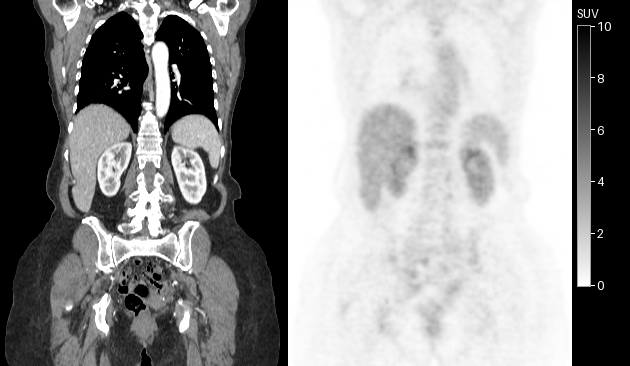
FDG PET/CT, coronal reformat; CT on the left, PET in inverted gray scale on the right.
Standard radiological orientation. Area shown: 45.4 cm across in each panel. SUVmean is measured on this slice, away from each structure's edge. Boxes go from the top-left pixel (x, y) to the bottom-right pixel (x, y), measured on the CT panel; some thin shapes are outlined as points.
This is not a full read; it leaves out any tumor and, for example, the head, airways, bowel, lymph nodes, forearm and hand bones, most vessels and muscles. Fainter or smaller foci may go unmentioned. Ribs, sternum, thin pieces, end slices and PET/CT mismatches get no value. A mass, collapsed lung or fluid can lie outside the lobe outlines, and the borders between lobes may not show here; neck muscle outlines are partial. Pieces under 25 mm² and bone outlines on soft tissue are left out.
The plane lies in the back part of the trunk.
| Structure | Location | Uptake |
|---|---|---|
| left kidney | (171, 146) to (205, 204) | SUVmean 3.4 |
| right kidney | (97, 143) to (131, 196) | SUVmean 3.5 |
| liver | (69, 105) to (129, 211) | SUVmean 2.9 |
| left lower lobe | (164, 68) to (217, 130) | SUVmean 0.7 |
| right lower lobe | (75, 51) to (147, 130) | SUVmean 0.7 |
| left upper lobe | (156, 15) to (210, 70) | SUVmean 0.5 |
| right upper lobe | (81, 13) to (142, 68) | SUVmean 0.6 |
| spleen | (171, 114) to (219, 168) | SUVmean 2.2 |
| aorta | (151, 41) to (169, 117) | SUVmean 2.3 |
| pulmonary artery | (173, 66) to (179, 76) | - |
| left gluteus maximus | (200, 257) to (236, 365) | SUVmean 0.6 |
| right gluteus maximus | (52, 253) to (83, 307) and (53, 313) to (77, 363) | SUVmean 0.6 |
| left gluteus medius | (192, 229) to (211, 269) | SUVmean 0.7 |
| right gluteus medius | (73, 223) to (96, 273) | SUVmean 0.7 |
| left psoas | (163, 156) to (171, 183) | - |
| right psoas | (125, 160) to (135, 190) | - |
| left ilium | (175, 221) to (199, 271) | SUVmean 1.7 |
| left ischium | (179, 310) to (188, 331) | SUVmean 0.8 |
| left hip bone | (178, 298) to (182, 305) | - |
| right ilium | outline (87, 216) (93, 216) (103, 232) (110, 236) (109, 247) (113, 266) (110, 266) (106, 271) (97, 266) (99, 242) (92, 227) (86, 222) (82, 222) (83, 218) | SUVmean 1.5 |
| right hip bone | (92, 293) to (109, 333) | SUVmean 1.2 |
| sacrum | (111, 233) to (179, 264) | SUVmean 1.6 |
| left clavicle | (189, 0) to (202, 8) | - |
| right clavicle | (92, 0) to (102, 3) | - |
| right femur | (67, 306) to (70, 309) | - |
| left humerus | (216, 0) to (237, 18) | SUVmean 0.6 |
| right humerus | (53, 0) to (77, 16) | SUVmean 0.5 |
| left scapula | (197, 2) to (216, 18) and (217, 17) to (228, 35) | SUVmean 1.3 |
| right scapula | (63, 4) to (80, 29) and (85, 0) to (94, 7) and (62, 68) to (64, 74) | SUVmean 1.2 |
| vertebrae (parts of 13 levels) | (139, 0) to (144, 1) and (125, 0) to (144, 8) and (150, 2) to (159, 10) and (137, 9) to (158, 27) and (141, 28) to (154, 40) and (145, 41) to (150, 44) and (143, 113) to (154, 119) and (139, 122) to (159, 136) and (137, 139) to (161, 153) and (137, 156) to (159, 168) and (137, 173) to (143, 185) and (155, 173) to (163, 185) and (129, 186) to (171, 211) and (127, 203) to (163, 224) and (169, 214) to (172, 217) and (118, 218) to (140, 234) and (148, 220) to (168, 234) | SUVmean 1.9 |
| right ribs | (118, 4) to (125, 10) and (133, 15) to (137, 18) and (95, 21) to (103, 27) and (86, 36) to (89, 42) and (80, 49) to (84, 55) and (78, 60) to (81, 67) and (75, 73) to (80, 80) and (75, 86) to (78, 95) and (73, 103) to (75, 112) and (68, 122) to (72, 132) and (64, 150) to (67, 160) | - |
| left ribs | outline (164, 11) (168, 11) (169, 13) (170, 11) (173, 11) (174, 13) (187, 15) (193, 21) (194, 25) (188, 22) (187, 20) (181, 18) (178, 14) (166, 14) (165, 16) (161, 16) (161, 13) (163, 13) and (200, 32) to (205, 38) and (207, 45) to (211, 53) and (210, 58) to (213, 65) and (212, 69) to (215, 78) and (213, 83) to (216, 91) and (214, 99) to (216, 110) and (218, 118) to (220, 130) and (221, 146) to (223, 157) and (214, 175) to (216, 181) | - |
Increased uptake in or close to the left kidney lies at (180, 150) to (190, 159); peak SUV 5.1 in this picture. On PET there is increased uptake at (105, 165) to (106, 172) and (117, 146) to (124, 157), in or next to the right kidney (highest among them: peak SUV 5.7 in this picture).